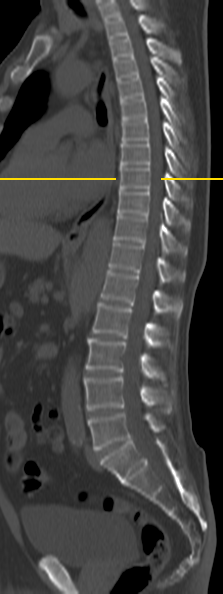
Sagittal CT along the spine; the yellow line, broken over the vertebra, marks the level of the next picture.
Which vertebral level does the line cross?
The slice is at T9.
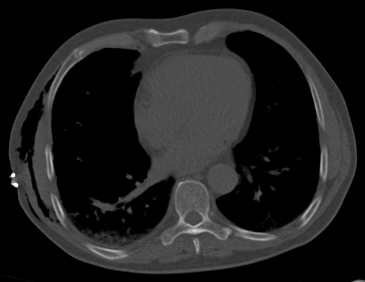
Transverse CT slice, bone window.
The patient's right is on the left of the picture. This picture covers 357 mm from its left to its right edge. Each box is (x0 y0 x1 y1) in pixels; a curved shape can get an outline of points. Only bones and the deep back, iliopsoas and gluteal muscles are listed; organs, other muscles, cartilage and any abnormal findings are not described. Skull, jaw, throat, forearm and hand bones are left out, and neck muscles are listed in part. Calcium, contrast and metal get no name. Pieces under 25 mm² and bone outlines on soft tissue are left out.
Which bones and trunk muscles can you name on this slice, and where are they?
The part of T8 is at (193 238 199 250). T9 vertebra at (161 181 226 244). Left 6th rib: (309 81 323 129). Left 7th rib: (320 147 326 181). Left 8th rib at (300 197 320 227). Left 9th rib: (224 226 274 240). Right 6th rib at outline 76,48 82,52 80,53 82,58 63,74 51,104 47,104 50,88 59,68. Right 7th rib: (46 147 52 180). Right 8th rib at (52 194 66 227). The right 9th rib is at (87 245 128 258). Sternum: (151 30 189 46). Left deep back muscles: (201 236 245 253). Right deep back muscles at (146 236 192 258).